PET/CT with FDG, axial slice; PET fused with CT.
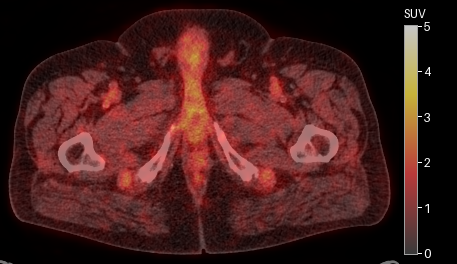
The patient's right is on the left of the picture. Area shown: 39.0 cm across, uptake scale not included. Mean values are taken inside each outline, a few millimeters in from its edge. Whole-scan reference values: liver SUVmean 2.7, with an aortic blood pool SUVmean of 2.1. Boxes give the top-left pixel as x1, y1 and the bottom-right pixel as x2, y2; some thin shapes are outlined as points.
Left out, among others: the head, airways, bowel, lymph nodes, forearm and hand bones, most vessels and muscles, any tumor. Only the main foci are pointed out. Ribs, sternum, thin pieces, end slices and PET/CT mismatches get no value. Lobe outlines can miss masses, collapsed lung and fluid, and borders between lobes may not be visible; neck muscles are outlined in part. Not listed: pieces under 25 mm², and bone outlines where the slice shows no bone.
Pelvic level.
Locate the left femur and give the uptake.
At x1=291 y1=124 x2=338 y2=162; SUVmean about 0.9.
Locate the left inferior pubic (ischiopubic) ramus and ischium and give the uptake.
Outline 214,122 221,128 233,151 256,168 256,177 243,180 230,166 214,132; SUVmean about 1.2.
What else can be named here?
Right gluteus maximus: x1=37 y1=185 x2=164 y2=234; SUVmean about 0.7
Right inferior pubic (ischiopubic) ramus and ischium: outline 171,125 175,127 161,167 152,180 140,180 137,177 139,168 157,154; SUVmean about 1.1
Left gluteus maximus: x1=233 y1=176 x2=362 y2=232; SUVmean about 0.7
Right femur: x1=58 y1=132 x2=104 y2=171; SUVmean about 0.8